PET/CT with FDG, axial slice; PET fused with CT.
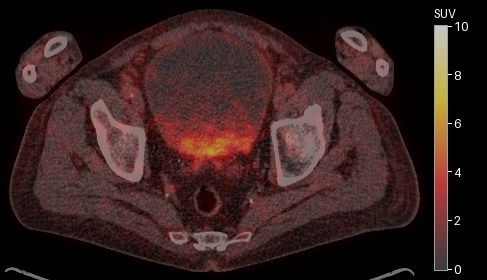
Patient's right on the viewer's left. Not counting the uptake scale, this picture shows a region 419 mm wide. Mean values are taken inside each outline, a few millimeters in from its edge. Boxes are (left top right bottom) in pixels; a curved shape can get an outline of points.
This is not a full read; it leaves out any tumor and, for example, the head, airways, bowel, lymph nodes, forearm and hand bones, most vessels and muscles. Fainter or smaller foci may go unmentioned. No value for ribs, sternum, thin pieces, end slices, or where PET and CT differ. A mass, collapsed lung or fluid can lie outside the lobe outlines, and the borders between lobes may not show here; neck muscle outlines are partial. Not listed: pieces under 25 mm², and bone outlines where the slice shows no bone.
Pelvic level.
[{"structure": "bladder", "location": "(142 31 272 154)", "uptake": "SUV up to 6.8 here"}, {"structure": "left external iliac artery", "location": "(284 82 294 95)"}, {"structure": "right external iliac artery", "location": "(121 84 134 97)"}, {"structure": "left external iliac vein", "location": "(273 90 285 107)"}, {"structure": "right external iliac vein", "location": "(132 88 143 111)"}, {"structure": "left gluteus maximus", "location": "outline 381,178 382,192 365,206 321,215 269,241 256,238 270,222 315,196 365,187", "uptake": "mean SUV 0.8"}, {"structure": "right gluteus maximus", "location": "outline 41,179 61,192 114,202 151,219 165,233 168,243 152,243 131,229 98,218 46,208 39,198", "uptake": "mean SUV 0.8"}, {"structure": "left gluteus medius", "location": "(312 116 383 191)", "uptake": "mean SUV 0.8"}, {"structure": "right gluteus medius", "location": "(41 115 91 192) and (106 188 115 195)", "uptake": "mean SUV 0.9"}, {"structure": "left gluteus minimus", "location": "outline 343,108 348,108 352,115 348,152 331,171 310,180 335,138", "uptake": "mean SUV 0.9"}, {"structure": "right gluteus minimus", "location": "(67 107 111 174)", "uptake": "mean SUV 0.9"}, {"structure": "left iliopsoas muscle", "location": "(281 76 332 114)", "uptake": "mean SUV 0.8"}, {"structure": "right iliopsoas muscle", "location": "(84 82 137 124)", "uptake": "mean SUV 0.8"}, {"structure": "left iliac bone and acetabulum", "location": "(270 104 325 184)", "uptake": "mean SUV 0.8"}, {"structure": "right iliac bone", "location": "(90 101 145 181)", "uptake": "mean SUV 1.1"}, {"structure": "sacrum", "location": "(190 232 251 251) and (169 232 188 243)", "uptake": "mean SUV 0.7"}]
On PET there is increased uptake at (181 134 251 158), in or next to the bladder (SUV up to 6.8 here).